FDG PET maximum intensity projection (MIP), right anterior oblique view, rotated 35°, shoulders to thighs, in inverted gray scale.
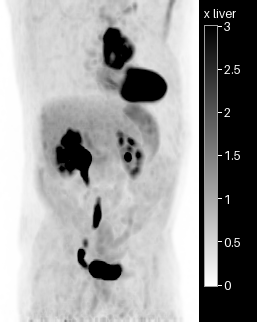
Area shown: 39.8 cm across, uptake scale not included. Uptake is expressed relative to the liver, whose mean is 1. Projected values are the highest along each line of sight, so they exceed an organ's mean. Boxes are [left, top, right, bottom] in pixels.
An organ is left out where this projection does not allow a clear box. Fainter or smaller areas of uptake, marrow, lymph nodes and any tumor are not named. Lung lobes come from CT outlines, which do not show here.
[{"structure": "heart", "location": "[94, 61, 167, 107]", "uptake": "peak above the display maximum of 3 x liver"}, {"structure": "liver", "location": "[38, 97, 153, 182]", "uptake": "around 1.1 on the scale as projected"}, {"structure": "left kidney", "location": "[110, 126, 147, 182]", "uptake": "peak above the display maximum of 3 x liver"}, {"structure": "right kidney", "location": "[46, 126, 90, 182]", "uptake": "peak above the display maximum of 3 x liver"}, {"structure": "bladder", "location": "[76, 249, 124, 282]", "uptake": "peak above the display maximum of 3 x liver"}]
Increased uptake in the chest, left of the midline covers [101, 27, 134, 70] (peak above the display maximum of 3 x liver).
Further increased uptake at [92, 199, 102, 227] (peak above the display maximum of 3 x liver) lies outside the named organs, though on this projection it may overlap them.